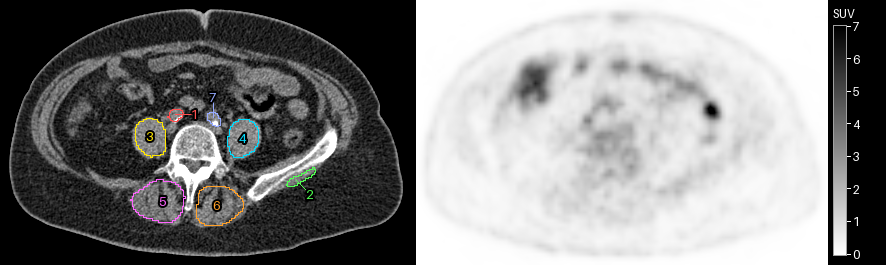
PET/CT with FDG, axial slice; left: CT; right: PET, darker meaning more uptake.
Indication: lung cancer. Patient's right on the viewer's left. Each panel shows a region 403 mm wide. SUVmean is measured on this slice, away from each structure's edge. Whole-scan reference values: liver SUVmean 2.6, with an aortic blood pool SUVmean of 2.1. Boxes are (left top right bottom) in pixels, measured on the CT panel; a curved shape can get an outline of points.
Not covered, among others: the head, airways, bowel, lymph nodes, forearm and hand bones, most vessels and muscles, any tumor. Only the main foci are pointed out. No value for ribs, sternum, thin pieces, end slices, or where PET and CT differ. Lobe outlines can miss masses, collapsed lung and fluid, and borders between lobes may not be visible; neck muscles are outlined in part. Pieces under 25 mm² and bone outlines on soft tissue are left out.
Lower abdomen, at the iliac crests.
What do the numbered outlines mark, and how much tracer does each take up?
1: right iliac artery
2: left gluteus medius
3: right psoas muscle, mean SUV 1.1
4: left psoas muscle, mean SUV 1.1
5: right paraspinal muscles, mean SUV 1.0
6: left paraspinal muscles, mean SUV 0.9
7: left iliac artery
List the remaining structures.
Left iliac vein: (212 127 222 134)
Right iliac vein: (166 122 175 132)
Left iliac bone: outline 329,127 335,130 337,140 328,157 290,174 258,200 247,195 259,176 302,159; mean SUV 1.4
Vertebra: outline 195,124 214,135 218,154 228,169 220,177 212,169 208,177 201,178 192,195 192,206 186,209 187,186 183,176 173,174 170,177 168,172 156,170 169,161 179,130; mean SUV 2.4
There is also increased uptake at (104 68 128 99) and (289 103 302 117) (brightest of these: peak above the display maximum of SUV 7), outside the named organs.